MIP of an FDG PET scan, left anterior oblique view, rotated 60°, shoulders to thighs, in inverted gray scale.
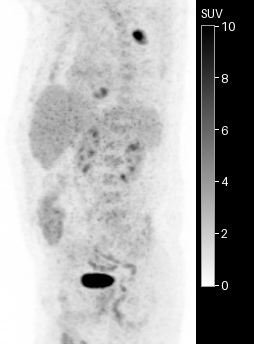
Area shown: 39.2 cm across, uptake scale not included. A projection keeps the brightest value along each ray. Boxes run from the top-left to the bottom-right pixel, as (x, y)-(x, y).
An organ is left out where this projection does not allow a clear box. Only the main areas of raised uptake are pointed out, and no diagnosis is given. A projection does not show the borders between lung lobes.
[{"structure": "heart", "location": "(63, 55)-(124, 105)", "uptake": "peak SUV 6.7 in this picture"}, {"structure": "liver", "location": "(26, 84)-(100, 173)", "uptake": "projected value about SUV 3.0"}, {"structure": "spleen", "location": "(116, 101)-(162, 159)", "uptake": "projected value about SUV 2.6"}, {"structure": "right kidney", "location": "(70, 118)-(105, 179)", "uptake": "peak SUV 6.6 in this picture"}, {"structure": "left kidney", "location": "(112, 133)-(148, 188)", "uptake": "peak SUV 7.5 in this picture"}, {"structure": "urinary bladder", "location": "(78, 265)-(117, 294)", "uptake": "peak over SUV 10, where the scale ends"}]
Focal uptake in the left lung field, in or next to the left upper lobe, at (131, 29)-(148, 44): peak over SUV 10, where the scale ends.
Further increased uptake at (111, 298)-(122, 320), (87, 260)-(97, 269) and (106, 265)-(117, 270) (brightest of these: peak SUV 5.2 in this picture) lies outside the named organs, though on this projection it may overlap them.